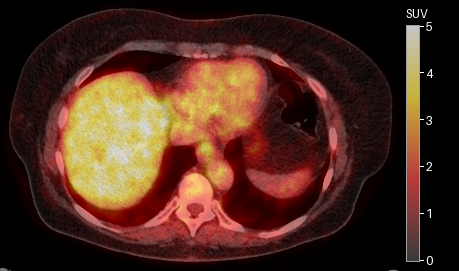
18F-FDG PET/CT, axial view; PET fused with CT.
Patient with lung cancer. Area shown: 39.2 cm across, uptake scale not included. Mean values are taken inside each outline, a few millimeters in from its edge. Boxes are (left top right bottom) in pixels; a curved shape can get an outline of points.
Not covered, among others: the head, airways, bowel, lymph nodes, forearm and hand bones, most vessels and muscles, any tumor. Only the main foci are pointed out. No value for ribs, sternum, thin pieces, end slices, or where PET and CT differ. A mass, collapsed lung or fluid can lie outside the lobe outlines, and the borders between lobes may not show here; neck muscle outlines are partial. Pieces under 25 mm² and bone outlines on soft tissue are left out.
Lower chest and upper abdomen.
Liver, (61 72 164 207), SUVmean 3.9. Left lower lobe outline 233,140 241,141 247,179 259,191 275,198 300,197 311,192 328,160 314,202 303,213 277,227 248,227 233,219 222,204 222,198 235,184 235,171 224,154 228,143: SUVmean 0.8, well below the liver. Right lower lobe outline 179,146 191,148 195,162 178,177 163,207 146,221 131,225 105,221 85,210 68,188 68,183 82,200 95,208 105,211 132,208 155,184 165,149: SUVmean 1.1, well below the liver. Right middle lobe outline 136,51 174,55 178,59 151,70 110,71 84,84 111,58: SUVmean 0.5, well below the liver. The left upper lobe is at (268 61 298 82). Spleen at (248 171 306 194). Myocardium (210 58 267 136): SUVmean 2.5, below the liver. The right atrium is at (168 106 201 133). The left ventricle is at (227 65 260 116), SUVmean 2.8, below the liver. Right ventricle (172 60 232 119): SUVmean 2.6, below the liver. Aorta, (207 160 234 190), SUVmean 2.6, below the liver. Inferior vena cava, (170 123 197 144), SUVmean 2.2, below the liver. Left deep back muscles, (198 223 243 245), SUVmean 1.4. The right deep back muscles are at (142 222 187 241), SUVmean 1.4. Sternum at (192 49 209 57). Vertebrae (parts of two levels): (176 174 214 216) and (179 215 212 234). Right ribs: (75 68 92 85) and (59 108 66 127) and (56 152 63 174) and (145 198 177 226) and (75 205 118 231). Left ribs at (272 55 288 67) and (309 78 326 97) and (330 128 335 150) and (322 169 332 190) and (213 202 244 231) and (259 217 304 237).